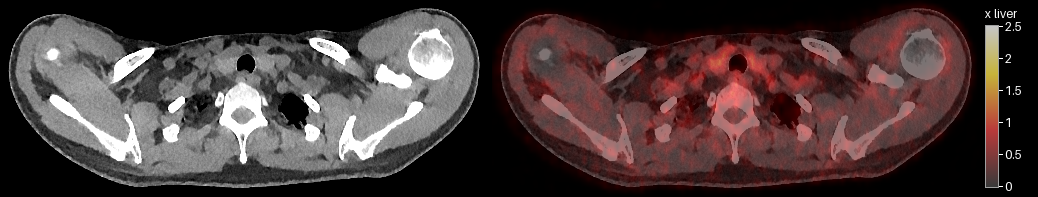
[18F]FDG PET/CT, transverse slice; CT on the left, PET fused with CT on the right.
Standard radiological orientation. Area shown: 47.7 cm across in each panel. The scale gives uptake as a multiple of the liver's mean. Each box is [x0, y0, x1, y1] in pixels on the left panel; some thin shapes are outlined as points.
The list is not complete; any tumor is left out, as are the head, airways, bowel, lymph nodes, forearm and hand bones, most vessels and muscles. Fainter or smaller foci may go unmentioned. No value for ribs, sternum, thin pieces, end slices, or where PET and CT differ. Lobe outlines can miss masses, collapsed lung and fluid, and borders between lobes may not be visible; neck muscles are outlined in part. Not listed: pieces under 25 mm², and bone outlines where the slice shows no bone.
Level of the thoracic inlet.
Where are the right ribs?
At [216, 94, 222, 105] and [168, 97, 184, 112] and [163, 125, 180, 141].
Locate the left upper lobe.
At [280, 93, 309, 129].
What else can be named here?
Right upper lobe: [188, 95, 208, 114]
Left clavicle: [304, 36, 348, 61]; mean uptake 0.2 times the liver's
Right thyroid lobe: [217, 52, 242, 75]; mean uptake 0.9 times the liver's
Right clavicle: outline 154,44 159,48 147,60 122,77 111,80 115,65 126,55; mean uptake 0.2 times the liver's
Left ribs: [303, 94, 319, 112] and [304, 125, 319, 139]
Left humerus: [407, 26, 454, 80]; mean uptake 0.1 times the liver's
Left deep back muscles: [248, 131, 276, 158]; mean uptake 0.3 times the liver's
Right humerus: [39, 41, 67, 71]; mean uptake 0.1 times the liver's
Vertebra: [220, 84, 266, 163]; mean uptake 0.7 times the liver's
Right scapula: outline 52,96 70,102 86,121 111,135 126,134 123,116 127,118 139,150 139,163 118,160 85,124 55,106 and [80, 67, 107, 84]; mean uptake 0.3 times the liver's
Left scapula: outline 410,102 420,102 420,111 392,127 375,144 368,157 362,160 354,155 345,160 341,158 341,139 350,121 357,119 356,134 363,138 403,116 and [375, 59, 415, 91]; mean uptake 0.3 times the liver's
Right deep back muscles: [203, 130, 236, 159]; mean uptake 0.4 times the liver's
Left thyroid lobe: [252, 52, 274, 72]; mean uptake 0.8 times the liver's